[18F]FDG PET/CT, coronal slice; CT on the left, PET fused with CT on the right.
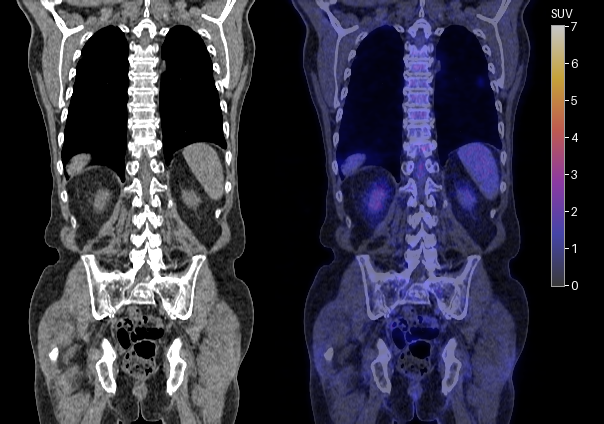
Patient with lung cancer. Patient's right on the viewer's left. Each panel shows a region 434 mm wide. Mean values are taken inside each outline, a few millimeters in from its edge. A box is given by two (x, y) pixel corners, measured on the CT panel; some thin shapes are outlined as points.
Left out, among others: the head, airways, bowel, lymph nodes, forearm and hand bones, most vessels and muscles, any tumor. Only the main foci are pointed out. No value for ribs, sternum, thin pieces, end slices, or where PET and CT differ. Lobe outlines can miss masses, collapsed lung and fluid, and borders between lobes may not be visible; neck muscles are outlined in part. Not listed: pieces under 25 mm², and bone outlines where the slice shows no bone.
The plane lies in the back part of the trunk.
On this slice:
Left kidney: (182, 191)-(198, 205)
Right kidney: (93, 189)-(109, 209)
Liver: (67, 154)-(89, 173)
Left lower lobe: (159, 39)-(225, 162); SUVmean 0.3
Right lower lobe: (62, 49)-(127, 179); SUVmean 0.4
Left upper lobe: (165, 26)-(202, 44); SUVmean 0.3
Right upper lobe: (81, 26)-(127, 59); SUVmean 0.3
Spleen: (182, 143)-(223, 198); SUVmean 1.4
Aorta: (161, 62)-(165, 70)
Left deep back muscles: (159, 208)-(175, 249) and (150, 0)-(169, 23); SUVmean 0.6
Right deep back muscles: (116, 208)-(137, 252) and (125, 2)-(142, 23); SUVmean 0.7
Left gluteus maximus: (195, 304)-(238, 421); SUVmean 0.6
Right gluteus maximus: (46, 364)-(85, 423) and (40, 302)-(70, 352); SUVmean 0.5
Left gluteus medius: (194, 265)-(216, 329); SUVmean 0.5
Right gluteus medius: (54, 261)-(88, 318); SUVmean 0.5
Left ilium: (173, 255)-(205, 318); SUVmean 0.8
Left hip bone: (167, 338)-(185, 393); SUVmean 0.7
Right ilium: (81, 255)-(111, 318); SUVmean 0.8
Right hip bone: (95, 340)-(115, 393); SUVmean 0.6
Sacrum: (102, 270)-(181, 312); SUVmean 1.0
Right femur: (49, 347)-(56, 361)
Left scapula: outline (227, 0) (235, 1) (221, 24) (228, 62) (228, 82) (225, 87) (221, 81) (226, 74) (226, 56) (220, 28) (216, 23) (203, 18) (203, 15) (217, 19); SUVmean 0.5
Right scapula: outline (40, 0) (60, 0) (53, 8) (66, 27) (76, 28) (81, 26) (78, 31) (68, 35) (62, 43) (60, 78) (63, 102) (60, 106) (59, 58) (63, 36) (54, 20) (52, 11) (49, 8) (45, 8); SUVmean 0.8
Vertebrae (parts of 17 levels): (144, 0)-(149, 7) and (143, 9)-(148, 16) and (137, 19)-(155, 27) and (132, 28)-(141, 37) and (149, 28)-(155, 37) and (132, 45)-(153, 59) and (131, 62)-(154, 74) and (131, 77)-(155, 89) and (130, 92)-(153, 106) and (131, 109)-(155, 123) and (132, 124)-(155, 140) and (132, 141)-(156, 157) and (150, 159)-(156, 172) and (132, 161)-(138, 173) and outline (153, 176) (153, 177) (155, 178) (156, 181) (158, 182) (159, 184) (161, 184) (162, 186) (166, 186) (166, 188) (163, 188) (162, 190) (154, 190) (153, 192) (151, 193) (152, 195) (152, 198) (153, 199) (153, 205) (153, 204) (151, 203) (151, 201) (152, 200) (152, 195) (150, 192) (150, 184) (151, 183) (151, 180) and (125, 178)-(141, 194) and (132, 195)-(137, 205) and (154, 195)-(160, 205) and (139, 197)-(141, 205) and (168, 201)-(171, 205) and (137, 204)-(155, 226) and (132, 216)-(135, 224) and (157, 216)-(161, 224) and (135, 223)-(156, 247) and (130, 235)-(134, 243) and (156, 235)-(160, 245) and (134, 242)-(158, 262) and outline (131, 250) (133, 250) (132, 256) (136, 263) (138, 263) (139, 261) (143, 261) (137, 269) (134, 269) (133, 263) (129, 258) (129, 251) and outline (159, 250) (160, 250) (160, 252) (161, 253) (161, 262) (163, 263) (165, 266) (167, 266) (168, 265) (175, 265) (174, 267) (173, 267) (172, 265) (168, 265) (167, 267) (159, 267) (158, 269) (156, 269) (155, 271) (152, 269) (151, 266) (149, 263) (147, 262) (147, 261) (149, 261) (150, 263) (153, 263) (154, 261) (156, 260) (156, 257) (157, 255) (159, 254); SUVmean 1.4
Right ribs: (119, 26)-(128, 31) and (81, 32)-(91, 42) and (129, 41)-(134, 50) and (73, 51)-(80, 61) and (129, 56)-(131, 65) and (69, 69)-(75, 80) and (129, 71)-(130, 78) and (67, 88)-(71, 98) and (128, 90)-(130, 95) and (128, 105)-(130, 110) and (60, 109)-(66, 121) and (128, 118)-(131, 128) and (58, 133)-(62, 145) and (128, 143)-(130, 149) and (57, 159)-(62, 173) and (126, 163)-(130, 173) and (60, 189)-(66, 200) and (71, 216)-(75, 226)
Left ribs: (159, 28)-(167, 35) and (198, 30)-(209, 38) and (153, 43)-(157, 52) and (208, 45)-(214, 55) and (154, 58)-(156, 65) and (213, 64)-(218, 74) and (215, 81)-(222, 93) and (220, 101)-(225, 112) and (156, 120)-(157, 127) and (223, 122)-(228, 136) and (157, 141)-(160, 149) and (226, 150)-(230, 164) and (159, 163)-(163, 172) and (225, 182)-(230, 190) and (215, 210)-(219, 217)